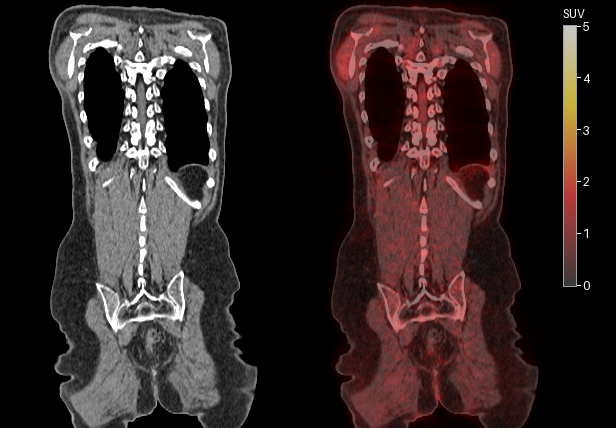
PET/CT with FDG, coronal slice; CT on the left, PET fused with CT on the right.
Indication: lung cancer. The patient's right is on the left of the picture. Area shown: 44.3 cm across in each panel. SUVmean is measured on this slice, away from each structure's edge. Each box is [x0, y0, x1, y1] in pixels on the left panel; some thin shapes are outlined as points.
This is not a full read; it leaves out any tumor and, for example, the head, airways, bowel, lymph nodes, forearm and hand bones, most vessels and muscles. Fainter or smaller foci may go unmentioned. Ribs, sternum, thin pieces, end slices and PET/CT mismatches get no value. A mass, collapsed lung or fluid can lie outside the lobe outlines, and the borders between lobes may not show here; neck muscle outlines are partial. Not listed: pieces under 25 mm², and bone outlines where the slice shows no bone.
The plane lies in the back part of the trunk.
| Structure | Location | Uptake |
|---|---|---|
| left lower lobe | [161, 60, 208, 168] | SUVmean 0.3 |
| right lower lobe | [84, 68, 122, 160] | SUVmean 0.3 |
| right upper lobe | [84, 47, 113, 82] | SUVmean 0.3 |
| left deep back muscles | [146, 173, 186, 292] and [143, 32, 162, 57] | SUVmean 0.7 |
| right deep back muscles | [96, 165, 138, 297] and [117, 28, 136, 57] | SUVmean 0.8 |
| left gluteus maximus | [170, 285, 217, 404] | SUVmean 0.7 |
| right gluteus maximus | [76, 298, 137, 423] | SUVmean 0.8 |
| left gluteus medius | [185, 280, 190, 284] | - |
| left ilium | [168, 270, 183, 318] | SUVmean 1.1 |
| right ilium | [95, 283, 119, 329] | SUVmean 1.0 |
| sacrum | outline 140,280 144,282 143,288 149,295 158,297 163,293 163,296 172,302 176,318 153,316 143,320 129,320 118,328 116,313 124,300 130,302 137,296 142,286 and [137, 282, 139, 286] | SUVmean 0.7 |
| left scapula | outline 189,32 199,36 200,38 209,36 204,43 204,50 208,66 207,70 204,65 203,45 199,38 190,37 | - |
| right scapula | outline 87,30 89,31 86,37 80,35 75,41 73,47 73,68 69,76 68,62 74,44 71,34 75,34 76,32 85,34 | - |
| vertebrae (parts of 15 levels) | [139, 26, 142, 33] and [138, 39, 141, 46] and [117, 45, 120, 52] and [135, 51, 143, 61] and [121, 58, 162, 74] and [128, 73, 134, 83] and [143, 73, 153, 83] and [131, 90, 134, 100] and [146, 90, 150, 98] and [132, 107, 136, 117] and [147, 107, 152, 115] and [146, 120, 155, 144] and [130, 124, 139, 144] and [126, 146, 160, 168] and [130, 167, 134, 175] and [153, 169, 155, 172] and [142, 178, 144, 190] and [138, 197, 145, 211] and [140, 216, 145, 230] and [139, 237, 144, 245] and [139, 250, 145, 262] and [138, 265, 141, 275] | SUVmean 1.1 |
| right ribs | [101, 39, 116, 48] and [83, 43, 94, 52] and [114, 56, 120, 63] and [78, 58, 84, 67] and [121, 71, 126, 80] and [78, 73, 82, 82] and [126, 88, 129, 97] and [78, 92, 82, 102] and [125, 105, 130, 115] and [80, 111, 85, 123] and [124, 122, 129, 130] and [84, 137, 91, 147] and [121, 143, 127, 151] and [88, 158, 96, 170] and [102, 178, 111, 185] | - |
| left ribs | [174, 47, 191, 55] and [163, 56, 172, 63] and [190, 64, 199, 72] and [156, 69, 164, 78] and [198, 79, 204, 89] and [153, 86, 158, 97] and [205, 99, 208, 110] and [154, 103, 159, 112] and [156, 122, 161, 130] and [207, 124, 211, 134] and [159, 143, 164, 151] and [210, 150, 216, 160] and outline 165,176 169,176 175,184 175,187 180,191 187,201 190,203 199,203 199,207 194,207 193,205 188,204 175,190 172,189 170,184 167,183 and [208, 178, 214, 187] | - |